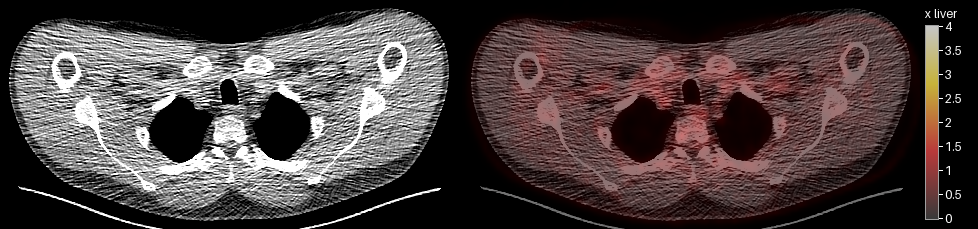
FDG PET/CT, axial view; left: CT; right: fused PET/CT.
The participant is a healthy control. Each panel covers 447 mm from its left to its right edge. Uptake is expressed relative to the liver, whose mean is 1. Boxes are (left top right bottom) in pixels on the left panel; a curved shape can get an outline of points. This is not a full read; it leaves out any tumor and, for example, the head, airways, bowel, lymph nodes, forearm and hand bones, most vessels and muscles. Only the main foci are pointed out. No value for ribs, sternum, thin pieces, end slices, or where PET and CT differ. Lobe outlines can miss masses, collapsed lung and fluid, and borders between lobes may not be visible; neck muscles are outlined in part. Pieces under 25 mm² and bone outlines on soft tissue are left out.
Lower neck and top of the chest.
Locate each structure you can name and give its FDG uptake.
| Structure | Location | Uptake |
|---|---|---|
| left upper lobe | (255 93 306 157) | mean uptake 0.2 times the liver's |
| right upper lobe | (153 98 209 160) | mean uptake 0.1 times the liver's |
| left thyroid lobe | (228 70 242 79) | - |
| right thyroid lobe | (213 72 227 79) | - |
| left deep back muscles | (235 162 264 189) | mean uptake 0.4 times the liver's |
| right deep back muscles | (198 162 227 189) | mean uptake 0.4 times the liver's |
| left clavicle | (244 55 273 74) | mean uptake 0.6 times the liver's |
| right clavicle | (183 57 210 77) | mean uptake 0.7 times the liver's |
| left humerus | (376 41 406 93) | mean uptake 0.3 times the liver's |
| right humerus | (52 52 80 93) | mean uptake 0.3 times the liver's |
| left scapula | outline 366,87 375,89 383,97 383,109 365,122 356,142 323,172 320,179 310,182 310,178 318,175 356,137 359,107 | mean uptake 0.4 times the liver's |
| right scapula | outline 87,97 91,98 97,112 100,135 106,148 116,159 131,168 144,180 152,183 154,188 144,188 130,170 121,165 102,147 95,131 76,119 75,107 79,101 | mean uptake 0.5 times the liver's |
| vertebrae (parts of two levels) | (214 116 247 143) and (212 147 224 155) and (237 147 261 169) and (200 158 216 169) | mean uptake 0.7 times the liver's |
| right ribs | (152 95 174 109) and (137 128 148 147) and outline 202,152 204,153 197,166 190,169 177,174 168,174 162,169 162,167 188,161 | - |
| left ribs | (278 85 299 100) and (311 118 322 138) and outline 254,148 271,159 305,163 299,169 282,171 276,167 263,165 | - |